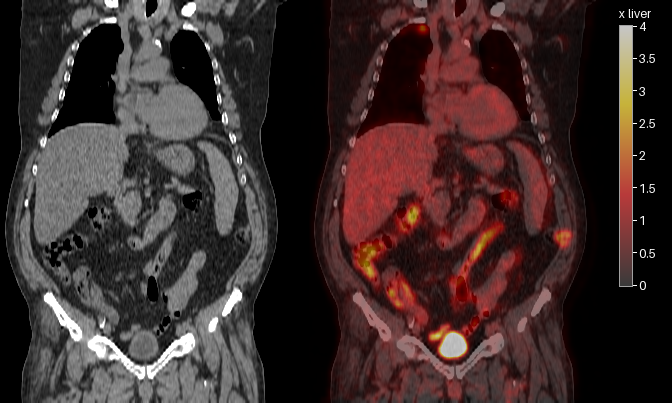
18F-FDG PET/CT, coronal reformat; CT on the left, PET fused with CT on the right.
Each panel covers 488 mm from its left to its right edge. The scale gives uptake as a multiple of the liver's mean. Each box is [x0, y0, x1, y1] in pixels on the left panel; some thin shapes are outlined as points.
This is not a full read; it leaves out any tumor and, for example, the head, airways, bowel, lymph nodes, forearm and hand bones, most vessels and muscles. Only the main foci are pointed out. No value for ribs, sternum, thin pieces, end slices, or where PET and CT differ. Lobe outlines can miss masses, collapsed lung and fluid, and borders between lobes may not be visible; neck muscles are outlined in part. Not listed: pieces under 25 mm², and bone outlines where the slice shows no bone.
The plane lies in the middle of the trunk.
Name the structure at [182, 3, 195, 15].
Left clavicle.
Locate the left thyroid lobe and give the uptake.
At [150, 0, 168, 24]; mean uptake 0.6 times the liver's.
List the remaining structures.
Portal and splenic vein: [164, 184, 173, 190]
Right gluteus minimus: [47, 309, 58, 336]
Left ilium: outline 234,287 237,287 237,290 241,294 240,299 231,306 229,311 226,312 226,315 223,315 225,306 232,296; mean uptake 0.5 times the liver's
Right external iliac artery: [98, 316, 105, 327]
Left external iliac or femoral artery: [183, 322, 188, 327]
Right thyroid lobe: [133, 0, 149, 24]; mean uptake 0.5 times the liver's
Urinary bladder: [129, 331, 157, 358]; peak above 4 times the liver's mean, the top of the scale
Left external iliac or femoral vein: [176, 325, 184, 336]
Liver: [34, 125, 127, 243]; here 1.1 times the whole liver's mean
Stomach: [156, 144, 194, 174]; mean uptake 0.7 times the liver's
Left acetabulum and pubic bone: outline 185,334 191,334 193,337 192,349 189,352 183,352 182,355 172,355 171,358 164,362 162,368 155,372 153,377 148,377 147,366 152,366 153,362 157,362 163,353 175,341 180,341; mean uptake 0.3 times the liver's
Right middle lobe: [65, 75, 114, 105]; mean uptake 0.2 times the liver's
Pancreas: [115, 191, 140, 224] and [175, 181, 191, 193]; mean uptake 0.7 times the liver's
Left atrium: [134, 97, 157, 121]
Right upper lobe: [72, 25, 121, 77]; mean uptake 0.2 times the liver's
Pulmonary artery: [132, 59, 167, 80]; mean uptake 0.8 times the liver's
Right lower lobe: [48, 100, 114, 136]; mean uptake 0.3 times the liver's
Left ribs: [183, 25, 196, 30] and [205, 44, 209, 49] and [212, 59, 217, 68] and [214, 75, 219, 83] and [217, 94, 220, 102] and [221, 112, 227, 124] and [229, 134, 235, 143] and [238, 156, 241, 165] and [241, 175, 245, 183]
Left ventricle: [150, 94, 198, 133]; mean uptake 0.9 times the liver's
Right ilium: outline 45,294 52,294 64,315 77,325 81,334 80,340 73,340 69,328 65,327 64,324 60,324 52,306 45,302; mean uptake 0.6 times the liver's
Left hip bone: [209, 319, 217, 330]
Right ribs: [101, 19, 115, 24] and [84, 28, 89, 36] and [72, 44, 77, 49] and [67, 59, 73, 65] and [65, 72, 69, 80] and [59, 91, 64, 99] and [51, 109, 58, 121] and [41, 137, 45, 146] and [33, 166, 36, 174]
Myocardium: outline 166,84 182,84 183,87 188,87 188,90 193,91 203,103 206,109 207,124 197,136 186,136 185,140 168,140 167,136 156,136 155,133 151,133 150,125 153,128 159,128 160,131 171,131 172,134 179,134 180,131 191,131 192,128 196,128 199,124 198,109 193,100 185,96 184,93 164,93 163,96 160,96 160,91; mean uptake 0.9 times the liver's
Aorta: [136, 41, 160, 61]; mean uptake 0.8 times the liver's
Right external iliac vein: [103, 325, 110, 336]
Right iliopsoas: [62, 303, 97, 340] and [67, 356, 83, 380]; mean uptake 0.4 times the liver's
Right clavicle: [105, 0, 117, 8]
Right acetabulum and pubic bone: outline 98,334 99,337 106,337 107,341 114,344 123,356 133,362 134,366 141,366 144,372 143,377 137,377 133,371 129,371 119,358 99,358 95,350 90,349 89,346 89,341 92,341 93,337 97,337; mean uptake 0.5 times the liver's
Right atrium: [117, 97, 135, 124]; mean uptake 0.8 times the liver's
Left upper lobe: [171, 31, 219, 118]; mean uptake 0.2 times the liver's
Spleen: [198, 141, 237, 221]; mean uptake 0.7 times the liver's
Left iliopsoas: [192, 294, 228, 371]; mean uptake 0.3 times the liver's
Inferior vena cava: [119, 125, 137, 140]
Increased uptake in or close to the urinary bladder lies at [122, 328, 134, 340] and [130, 331, 157, 358]; brightest of these: peak above 4 times the liver's mean, the top of the scale.
There is a focus of increased uptake in the right lung field, in or next to the right upper lobe (peak uptake 2.2 times the liver's mean), at [109, 25, 117, 30].
There is also increased uptake at [51, 247, 66, 277], [163, 231, 184, 258], [98, 206, 108, 224], [248, 234, 253, 240], [80, 291, 84, 296] and [87, 300, 91, 305] (highest among them: peak uptake 3.0 times the liver's mean), outside the named organs.